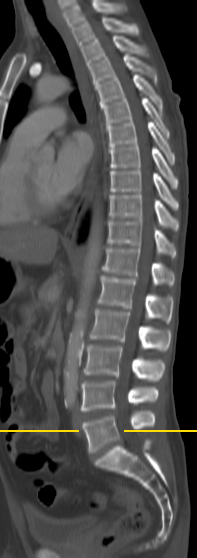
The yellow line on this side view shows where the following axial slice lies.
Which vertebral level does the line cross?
The slice is at L5.
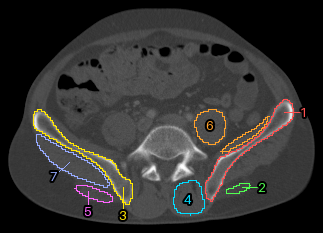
Transverse CT slice, bone window.
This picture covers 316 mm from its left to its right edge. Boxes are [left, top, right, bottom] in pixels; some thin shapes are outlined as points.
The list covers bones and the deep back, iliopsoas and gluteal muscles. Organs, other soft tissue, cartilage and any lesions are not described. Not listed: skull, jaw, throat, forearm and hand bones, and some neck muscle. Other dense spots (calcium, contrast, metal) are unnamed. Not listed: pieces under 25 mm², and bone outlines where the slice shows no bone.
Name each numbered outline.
1: left ilium
2: left gluteus maximus
3: right ilium
4: left deep back muscles
5: right gluteus maximus
6: left psoas and iliacus
7: right gluteus medius
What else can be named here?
L5 vertebra: [128, 126, 205, 181] and [143, 165, 159, 181]
Right deep back muscles: [134, 177, 164, 215]
Left gluteus medius: outline 283,128 290,129 289,139 273,161 235,181 226,179 230,169 247,152
Right psoas: [103, 114, 135, 145]
Right iliacus: outline 59,125 64,126 80,139 110,149 112,155 103,155 98,151 74,144 63,135